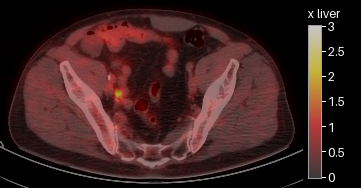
18F-FDG PET/CT, axial view; fused image.
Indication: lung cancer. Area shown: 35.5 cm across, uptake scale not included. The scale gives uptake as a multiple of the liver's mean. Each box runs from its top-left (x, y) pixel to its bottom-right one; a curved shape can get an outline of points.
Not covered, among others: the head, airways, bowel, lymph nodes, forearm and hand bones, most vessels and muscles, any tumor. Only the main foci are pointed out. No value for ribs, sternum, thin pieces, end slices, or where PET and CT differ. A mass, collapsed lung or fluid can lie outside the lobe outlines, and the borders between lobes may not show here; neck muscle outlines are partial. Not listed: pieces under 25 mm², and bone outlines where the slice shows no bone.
The slice passes through the pelvis.
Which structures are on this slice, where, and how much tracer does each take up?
The left iliac artery is at (186, 62) to (193, 71). The right iliac artery is at (108, 74) to (115, 81). Left iliac vein at (188, 75) to (196, 93). Right iliac vein at (104, 82) to (112, 95). Left gluteus maximus outline (270, 126) (272, 129) (269, 135) (256, 144) (198, 158) (200, 153) (221, 138): mean uptake 0.3 times the liver's. Right gluteus maximus, outline (33, 126) (64, 132) (105, 151) (111, 159) (97, 158) (55, 145) (42, 138), mean uptake 0.4 times the liver's. Left gluteus medius, (215, 63) to (274, 134), mean uptake 0.4 times the liver's. The right gluteus medius is at (26, 68) to (91, 136), mean uptake 0.4 times the liver's. The left gluteus minimus is at outline (246, 61) (253, 63) (249, 88) (233, 109) (223, 112) (236, 91) (242, 66), mean uptake 0.3 times the liver's. Right gluteus minimus, outline (47, 63) (56, 68) (62, 87) (79, 107) (82, 117) (60, 102) (54, 94) (46, 72), mean uptake 0.5 times the liver's. The left iliopsoas is at (194, 43) to (243, 87), mean uptake 0.4 times the liver's. Right iliopsoas, (55, 49) to (105, 92), mean uptake 0.6 times the liver's. Left ilium, outline (232, 59) (238, 62) (233, 91) (209, 128) (203, 143) (193, 152) (190, 149) (191, 133) (195, 119) (201, 112) (204, 96), mean uptake 0.5 times the liver's. The right ilium is at outline (65, 61) (99, 99) (113, 126) (113, 148) (107, 150) (103, 146) (83, 110) (68, 94) (60, 70) (60, 64), mean uptake 0.7 times the liver's. The sacrum is at (115, 127) to (191, 167), mean uptake 0.4 times the liver's.